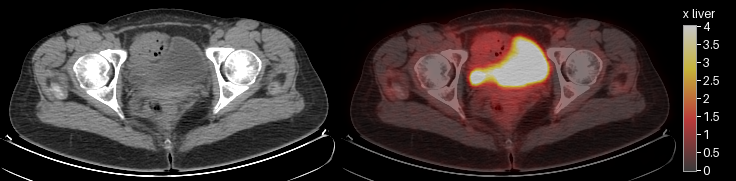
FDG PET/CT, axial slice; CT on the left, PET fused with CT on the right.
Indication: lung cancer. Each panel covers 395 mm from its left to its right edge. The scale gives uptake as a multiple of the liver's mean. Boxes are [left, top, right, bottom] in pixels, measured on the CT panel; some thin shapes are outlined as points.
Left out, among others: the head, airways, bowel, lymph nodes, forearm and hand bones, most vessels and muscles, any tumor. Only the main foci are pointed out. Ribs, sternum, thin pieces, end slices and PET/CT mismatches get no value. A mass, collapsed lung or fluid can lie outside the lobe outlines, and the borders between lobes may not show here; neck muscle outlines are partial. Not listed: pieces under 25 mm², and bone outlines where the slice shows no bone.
Pelvis.
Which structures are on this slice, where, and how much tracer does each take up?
Anatomy and uptake:
Bladder: [160, 38, 207, 82] and [129, 65, 153, 82]; peak above the display maximum of 4 x liver
Left femoral artery: [215, 29, 223, 37]
Right external iliac or femoral artery: [105, 33, 113, 40]
Left external iliac or femoral vein: [209, 34, 217, 45]
Right external iliac or femoral vein: [112, 38, 120, 47]
Left gluteus maximus: outline 290,92 295,93 300,102 293,113 242,128 208,143 194,147 185,146 184,140 189,134 221,117 257,100; about 0.2 x liver
Right gluteus maximus: [40, 102, 150, 148]; about 0.2 x liver
Left gluteus medius: [280, 56, 289, 70] and [276, 84, 284, 90]
Right gluteus medius: [34, 57, 57, 98]; about 0.4 x liver
Left gluteus minimus: [266, 45, 275, 76]
Right gluteus minimus: [54, 59, 68, 87]
Left iliopsoas muscle: [222, 25, 249, 46]; about 0.2 x liver
Right iliopsoas muscle: [77, 30, 107, 48]; about 0.3 x liver
Left pelvic bone around the acetabulum: outline 210,48 232,50 220,64 219,71 224,79 228,78 247,87 215,113 213,110 220,97 220,87 215,66 207,56 206,51; about 0.4 x liver
Right pelvic bone around the acetabulum: [87, 49, 125, 113]; about 0.4 x liver
Left femur: [225, 50, 261, 86]; about 0.2 x liver
Right femur: [73, 53, 109, 90]; about 0.2 x liver
On PET there is increased uptake at [128, 36, 208, 87], in or next to the bladder (peak above the display maximum of 4 x liver).